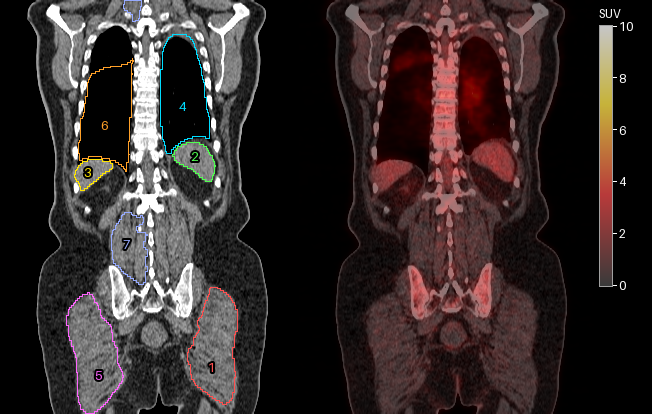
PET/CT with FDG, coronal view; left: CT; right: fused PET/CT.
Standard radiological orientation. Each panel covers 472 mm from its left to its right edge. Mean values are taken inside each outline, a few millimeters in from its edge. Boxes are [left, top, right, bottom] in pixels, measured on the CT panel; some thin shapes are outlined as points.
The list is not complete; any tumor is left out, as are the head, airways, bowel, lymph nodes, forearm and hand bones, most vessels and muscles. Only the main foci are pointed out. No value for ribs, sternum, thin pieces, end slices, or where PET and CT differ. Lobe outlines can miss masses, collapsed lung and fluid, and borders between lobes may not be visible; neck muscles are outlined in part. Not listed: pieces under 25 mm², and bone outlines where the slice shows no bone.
The plane lies in the back part of the trunk.
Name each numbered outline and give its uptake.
1: left gluteus maximus, mean SUV 0.6
2: spleen, mean SUV 2.5, similar to the liver
3: liver, mean SUV 2.3
4: lower lobe of the left lung, mean SUV 1.2 away from the foci, below the liver
5: right gluteus maximus, mean SUV 0.6
6: lower lobe of the right lung, mean SUV 0.7, well below the liver
7: right paraspinal muscles, mean SUV 0.8
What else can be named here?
Right kidney: [104, 185, 108, 190]
Upper lobe of the right lung: [89, 26, 131, 74]; mean SUV 1.2, below the liver
Left paraspinal muscles: [155, 200, 192, 276] and [150, 0, 168, 18]; mean SUV 0.8
Left gluteus medius: [193, 268, 208, 299]; mean SUV 0.6
Right gluteus medius: [96, 268, 110, 301]; mean SUV 0.7
Left iliac bone: [174, 262, 192, 316]; mean SUV 2.6
Right iliac bone: [109, 264, 128, 317]; mean SUV 2.5
Sacrum: [126, 281, 178, 316]; mean SUV 1.4
Left scapula: outline 235,4 242,4 248,12 246,16 236,21 223,36 223,72 220,85 216,91 215,86 221,78 222,70 222,41 219,34 213,31 211,26 219,28 229,21 235,12 233,8; mean SUV 0.7
Right scapula: outline 52,4 58,7 61,20 65,22 70,30 78,30 84,24 81,31 74,33 72,36 70,76 76,82 76,85 73,85 69,80 68,66 71,39 55,21 49,18 46,11; mean SUV 0.5
Vertebrae (parts of 18 levels): [144, 0, 147, 3] and [141, 6, 150, 14] and [125, 13, 129, 18] and [160, 13, 167, 20] and [137, 19, 155, 27] and [130, 26, 142, 36] and [149, 28, 157, 36] and [139, 43, 141, 55] and [149, 43, 154, 57] and [136, 58, 156, 70] and [136, 73, 156, 85] and [135, 88, 157, 102] and [134, 103, 156, 117] and [133, 118, 156, 132] and [133, 135, 157, 149] and [151, 150, 157, 162] and [135, 152, 142, 162] and [136, 169, 142, 181] and [154, 169, 159, 181] and outline 139,184 144,195 153,195 156,184 159,184 159,188 162,191 173,189 175,192 156,197 157,211 152,209 148,203 147,209 142,213 142,199 139,196 137,198 134,196 125,198 124,196 126,193 133,193 and [136, 204, 140, 214] and [158, 204, 162, 211] and [148, 214, 153, 226] and [138, 227, 141, 231] and [148, 232, 153, 244] and [149, 251, 152, 265] and [149, 268, 154, 278]; mean SUV 2.9
Right ribs: [98, 22, 112, 29] and [118, 24, 129, 31] and [87, 36, 95, 44] and [132, 41, 136, 48] and [85, 51, 89, 59] and [134, 54, 137, 63] and [82, 66, 87, 76] and [134, 67, 137, 76] and [80, 81, 86, 93] and [133, 81, 136, 89] and [79, 101, 83, 115] and [74, 122, 78, 136] and [73, 146, 76, 158] and [130, 152, 134, 160] and [130, 174, 134, 179] and [73, 184, 77, 192] and [85, 206, 88, 213]
Left ribs: [182, 21, 195, 27] and [160, 26, 168, 33] and [195, 34, 203, 42] and [154, 41, 159, 48] and [200, 47, 206, 57] and [155, 52, 158, 61] and [204, 62, 208, 72] and [205, 79, 210, 91] and [207, 96, 211, 108] and [211, 118, 215, 130] and [214, 140, 218, 151] and [159, 150, 162, 156] and [160, 170, 165, 177] and [216, 178, 220, 186] and [205, 200, 208, 205]
A focus of increased uptake lies in the lower lobe of the left lung, at [166, 79, 180, 100]; SUV up to 4.0 here. A focus of increased uptake lies in the lower lobe of the left lung, at [168, 105, 171, 106]; SUV up to 3.3 here.